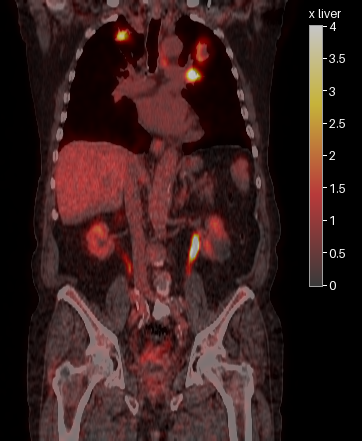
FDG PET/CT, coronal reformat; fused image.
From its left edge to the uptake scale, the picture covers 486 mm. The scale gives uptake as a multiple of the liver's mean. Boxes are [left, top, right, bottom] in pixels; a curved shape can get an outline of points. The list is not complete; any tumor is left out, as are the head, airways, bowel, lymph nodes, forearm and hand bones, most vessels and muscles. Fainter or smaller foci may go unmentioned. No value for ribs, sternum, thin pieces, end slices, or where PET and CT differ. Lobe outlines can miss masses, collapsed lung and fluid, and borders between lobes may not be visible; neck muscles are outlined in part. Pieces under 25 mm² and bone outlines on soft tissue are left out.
The plane lies in the middle of the trunk.
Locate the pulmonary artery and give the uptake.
At [120, 78, 152, 93] and [166, 66, 182, 80]; mean uptake 0.7 times the liver's.
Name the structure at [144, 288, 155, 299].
Left common iliac vein.
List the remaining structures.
Left clavicle: [188, 0, 198, 5]
Spleen: [231, 160, 248, 190]; mean uptake 0.6 times the liver's
Right upper lobe: [71, 19, 143, 96]; mean uptake 0.2 times the liver's
Right femur: [53, 353, 113, 440]; mean uptake 0.3 times the liver's
Myocardium: [185, 122, 201, 140]
Right iliac artery: [130, 291, 144, 315]
Left femur: [197, 353, 252, 440]; mean uptake 0.3 times the liver's
Right humerus: [47, 0, 64, 12]
Left iliac artery: [171, 297, 184, 312]
Left upper lobe: [176, 19, 236, 108]; mean uptake 0.2 times the liver's
Right gluteus medius: [45, 313, 71, 368]; mean uptake 0.3 times the liver's
Right ilium and acetabulum: outline 67,285 69,288 73,288 96,321 103,325 104,328 107,328 107,331 111,332 112,335 115,335 124,387 109,384 108,378 111,377 111,372 116,371 114,365 111,365 106,359 100,359 99,356 96,359 94,356 93,359 92,356 88,356 86,350 88,349 90,338 81,313 72,306 71,302 67,302 66,299 58,299 57,296 59,291 62,288 66,288; mean uptake 0.4 times the liver's
Left gluteus minimus: [226, 310, 240, 359]; mean uptake 0.2 times the liver's
Aorta: [149, 147, 177, 237] and [146, 244, 165, 262] and [162, 38, 181, 55]; mean uptake 0.7 times the liver's
Right iliopsoas: [83, 278, 128, 331]; mean uptake 0.2 times the liver's
Inferior vena cava: [122, 153, 147, 284]; mean uptake 0.7 times the liver's
Stomach: [182, 156, 202, 171]; mean uptake 0.5 times the liver's
Left ilium and acetabulum: outline 238,288 249,288 253,296 248,296 244,302 240,302 228,319 221,341 224,356 210,356 209,359 200,362 199,365 195,365 192,371 199,372 201,384 189,384 186,387 185,382 190,353 197,335 217,321 226,307 229,306; mean uptake 0.4 times the liver's
Pancreas: [197, 181, 213, 202]; mean uptake 0.5 times the liver's
Right clavicle: [108, 0, 118, 5]
Vertebra: [157, 288, 167, 293] and [156, 303, 165, 309]
Right ribs: [103, 16, 116, 21] and [86, 28, 94, 37] and [75, 50, 81, 58] and [69, 72, 74, 80] and [64, 94, 69, 102] and [61, 113, 66, 121] and [57, 128, 62, 140] and [53, 150, 57, 162] and [51, 178, 54, 187] and [53, 210, 56, 218]
Left ribs: [190, 13, 203, 24] and [214, 28, 222, 37] and [226, 47, 232, 58] and [231, 69, 237, 77] and [237, 91, 243, 99] and [241, 109, 247, 118] and [247, 125, 252, 137] and [252, 147, 257, 155] and [256, 178, 260, 187]
Liver: [56, 141, 130, 224] and [136, 166, 143, 177]; here 1.1 times the whole liver's mean
Left iliopsoas: [184, 275, 233, 331]; mean uptake 0.2 times the liver's
Right iliac vein: [128, 310, 137, 324]
Left gluteus medius: [241, 303, 261, 356]; mean uptake 0.2 times the liver's
Right kidney: [86, 222, 114, 259]; mean uptake 1.3 times the liver's
Left iliac vein: outline 166,297 170,297 173,306 176,307 181,318 187,322 186,334 181,331 176,319 170,315 167,303 163,302
Right middle lobe: [67, 88, 125, 118]; mean uptake 0.1 times the liver's
Left kidney: [198, 216, 228, 259]; mean uptake 0.8 times the liver's
Left ischium: [171, 394, 181, 409]
Right inferior pubic (ischiopubic) ramus and ischium: [125, 394, 137, 415]
Right common iliac vein: [135, 285, 143, 293]
Left atrium: [138, 94, 185, 133]; mean uptake 0.7 times the liver's
Portal and splenic vein: [192, 175, 206, 190]
Left adrenal gland: [175, 194, 187, 209]
Left lower lobe: [184, 97, 250, 152]; mean uptake 0.2 times the liver's
Right gluteus minimus: [67, 307, 86, 362]; mean uptake 0.3 times the liver's
Right lower lobe: [59, 103, 150, 152]; mean uptake 0.2 times the liver's
Increased uptake in or close to the left kidney lies at [189, 235, 198, 262]; peak above 4 times the liver's mean, the top of the scale.
There is a focus of increased uptake in the chest, left of the midline, next to the left upper lobe (peak above 4 times the liver's mean, the top of the scale), at [186, 66, 202, 80]. There is a focus of increased uptake in the right lung field, in or next to the right upper lobe (peak uptake 3.6 times the liver's mean), at [115, 28, 129, 40]. Focal uptake in the left lung field, in or next to the left upper lobe, at [195, 41, 203, 65]: peak uptake 2.0 times the liver's mean. Focal uptake in the chest, left of the midline, at [162, 56, 166, 65]: peak uptake 1.7 times the liver's mean.